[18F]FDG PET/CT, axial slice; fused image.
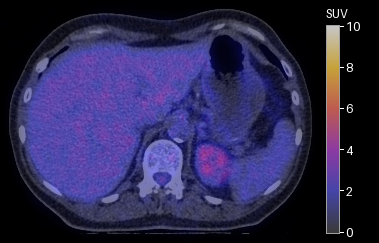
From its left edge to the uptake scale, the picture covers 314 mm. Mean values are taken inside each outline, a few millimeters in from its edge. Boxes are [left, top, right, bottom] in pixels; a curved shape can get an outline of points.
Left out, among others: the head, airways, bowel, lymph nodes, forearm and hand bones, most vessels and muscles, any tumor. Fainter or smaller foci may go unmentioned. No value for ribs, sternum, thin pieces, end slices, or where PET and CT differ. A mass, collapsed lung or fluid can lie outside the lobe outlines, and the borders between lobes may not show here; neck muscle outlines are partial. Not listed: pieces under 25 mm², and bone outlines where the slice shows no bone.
Abdomen.
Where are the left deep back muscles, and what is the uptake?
At [167, 193, 237, 218]; SUVmean 0.7.
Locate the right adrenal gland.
At [136, 127, 143, 147].
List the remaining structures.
Vertebra: [138, 139, 184, 198]; SUVmean 1.9
Left adrenal gland: [198, 127, 206, 138]
Left kidney: [194, 144, 226, 186]; SUVmean 3.3
Right ribs: [36, 59, 47, 72] and [24, 88, 30, 101] and [19, 125, 24, 141] and [44, 181, 60, 193] and [102, 194, 117, 202]
Liver: [27, 36, 212, 197]; SUVmean 2.4
Left lower lobe: [264, 48, 280, 66]
Left ribs: [281, 61, 290, 75] and [291, 91, 298, 103] and [296, 128, 301, 143] and [265, 181, 280, 193] and [206, 196, 221, 203]
Spleen: [228, 119, 294, 200]; SUVmean 1.9
Stomach: [201, 34, 264, 143]; SUVmean 1.1
Right deep back muscles: [85, 194, 155, 218]; SUVmean 0.8
Aorta: [167, 116, 192, 138]; SUVmean 1.9
Inferior vena cava: [136, 113, 157, 126]
Increased uptake in or close to the left kidney lies at [202, 151, 209, 158], [204, 165, 209, 171] and [219, 156, 222, 163]; brightest of these: peak SUV 4.4 in this picture.